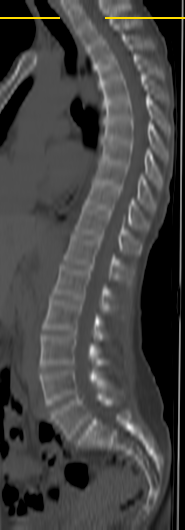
Sagittal CT along the spine; the yellow line, broken over the vertebra, marks the level of the next picture.
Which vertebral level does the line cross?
Level: T1.
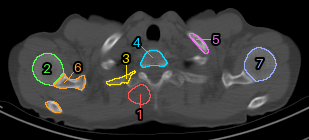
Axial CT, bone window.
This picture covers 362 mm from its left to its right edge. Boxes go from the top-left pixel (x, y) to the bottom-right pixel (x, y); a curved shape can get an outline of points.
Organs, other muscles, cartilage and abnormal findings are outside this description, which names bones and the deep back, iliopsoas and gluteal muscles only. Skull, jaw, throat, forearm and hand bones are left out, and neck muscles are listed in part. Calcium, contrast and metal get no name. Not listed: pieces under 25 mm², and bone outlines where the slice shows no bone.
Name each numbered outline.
1: right deep back muscles
2: right humerus
3: right 2nd rib
4: T1 vertebra
5: left clavicle
6: right scapula
7: left humerus
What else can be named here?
Part of T2: (161, 71) to (182, 86) and (127, 72) to (146, 87)
Left 1st rib: (191, 56) to (205, 64) and (165, 52) to (176, 57)
Left 2nd rib: (179, 71) to (206, 82)
Right 1st rib: (101, 59) to (114, 68)
Right clavicle: (101, 33) to (119, 54)
Left scapula: (223, 70) to (254, 86) and (248, 95) to (268, 107)
Left deep back muscles: (160, 84) to (182, 105)